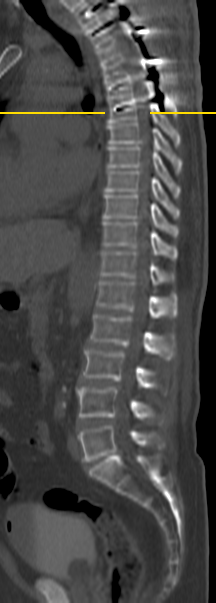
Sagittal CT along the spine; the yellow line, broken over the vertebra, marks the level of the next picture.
The slice is at T6.
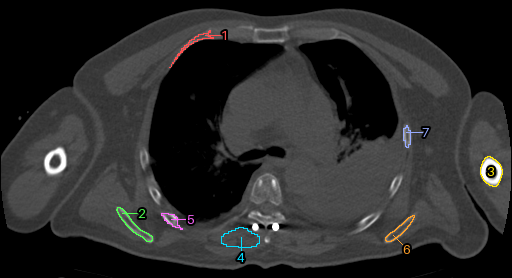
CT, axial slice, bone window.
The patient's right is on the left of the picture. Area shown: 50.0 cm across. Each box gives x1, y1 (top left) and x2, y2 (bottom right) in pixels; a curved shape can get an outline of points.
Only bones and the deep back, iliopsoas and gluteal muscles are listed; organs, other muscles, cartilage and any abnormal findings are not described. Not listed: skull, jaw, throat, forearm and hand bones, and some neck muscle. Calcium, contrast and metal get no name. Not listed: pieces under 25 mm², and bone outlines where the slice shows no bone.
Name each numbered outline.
1: right rib
2: right scapula
3: left humerus
4: right deep back muscles
5: right rib
6: left scapula
7: left rib
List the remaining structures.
T6 vertebra: x1=250 y1=173 x2=280 y2=205 and x1=249 y1=212 x2=284 y2=225
Sternum: x1=253 y1=26 x2=287 y2=42
Right humerus: x1=44 y1=146 x2=66 y2=176
Left deep back muscles: x1=275 y1=233 x2=308 y2=247
Right ribs: x1=140 y1=148 x2=148 y2=169 and x1=149 y1=187 x2=160 y2=204
Left ribs: x1=331 y1=30 x2=359 y2=46 and x1=389 y1=174 x2=400 y2=198 and x1=351 y1=213 x2=379 y2=233